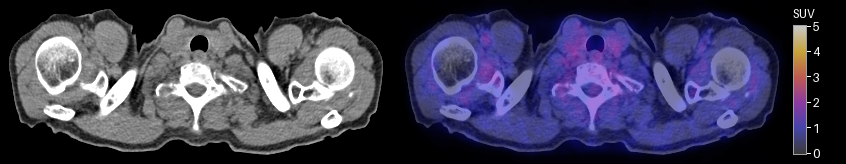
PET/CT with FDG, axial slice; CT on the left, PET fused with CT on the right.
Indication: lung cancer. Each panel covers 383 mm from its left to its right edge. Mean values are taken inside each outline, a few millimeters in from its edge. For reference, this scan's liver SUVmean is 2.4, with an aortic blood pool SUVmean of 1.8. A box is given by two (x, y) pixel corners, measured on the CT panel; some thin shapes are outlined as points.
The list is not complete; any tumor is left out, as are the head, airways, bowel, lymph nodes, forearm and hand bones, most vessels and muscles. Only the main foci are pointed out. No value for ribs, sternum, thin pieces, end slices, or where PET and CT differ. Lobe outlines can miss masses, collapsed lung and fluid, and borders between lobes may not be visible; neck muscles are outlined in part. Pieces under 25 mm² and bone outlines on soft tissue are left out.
Lower neck and top of the chest.
| Structure | Location | Uptake |
|---|---|---|
| left thyroid lobe | (204, 33)-(219, 52) | - |
| right thyroid lobe | (181, 33)-(194, 55) | - |
| left deep back muscles | (202, 101)-(229, 128) | SUVmean about 1.1 |
| right deep back muscles | (159, 98)-(189, 123) | SUVmean about 1.1 |
| left clavicle | outline (260, 62) (268, 68) (275, 84) (288, 100) (290, 107) (287, 110) (279, 109) (270, 99) (259, 74) | SUVmean about 0.5 |
| right clavicle | (98, 69)-(136, 115) | SUVmean about 0.8 |
| left humerus | (315, 47)-(354, 91) | SUVmean about 0.4 |
| right humerus | (35, 37)-(80, 94) | SUVmean about 0.4 |
| left scapula | (288, 80)-(336, 106) and (321, 110)-(341, 128) | SUVmean about 0.9 |
| right scapula | (71, 71)-(108, 99) and (44, 104)-(73, 120) | SUVmean about 1.0 |
| vertebrae (parts of two levels) | (181, 62)-(209, 78) and outline (208, 73) (216, 84) (231, 88) (232, 92) (205, 101) (198, 112) (195, 128) (195, 112) (190, 102) (180, 94) (158, 95) (156, 88) (170, 82) (180, 84) (181, 76) (201, 79) | SUVmean about 1.4 |
| left rib | (224, 77)-(246, 91) | - |